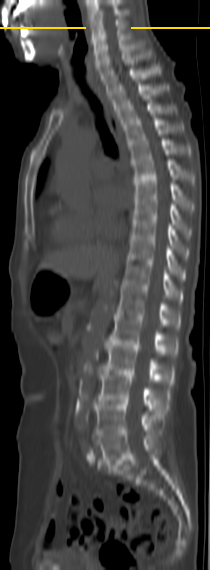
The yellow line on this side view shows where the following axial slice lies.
The line runs through the body of C4.
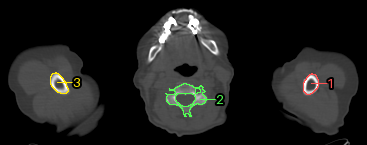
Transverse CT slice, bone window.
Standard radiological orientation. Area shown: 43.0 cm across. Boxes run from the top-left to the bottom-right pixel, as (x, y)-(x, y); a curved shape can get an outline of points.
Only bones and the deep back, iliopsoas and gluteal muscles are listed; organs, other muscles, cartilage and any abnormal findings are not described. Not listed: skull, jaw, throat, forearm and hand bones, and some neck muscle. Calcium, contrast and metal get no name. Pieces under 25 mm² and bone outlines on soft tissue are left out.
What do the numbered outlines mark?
1: left humerus
2: C4 vertebra
3: right humerus